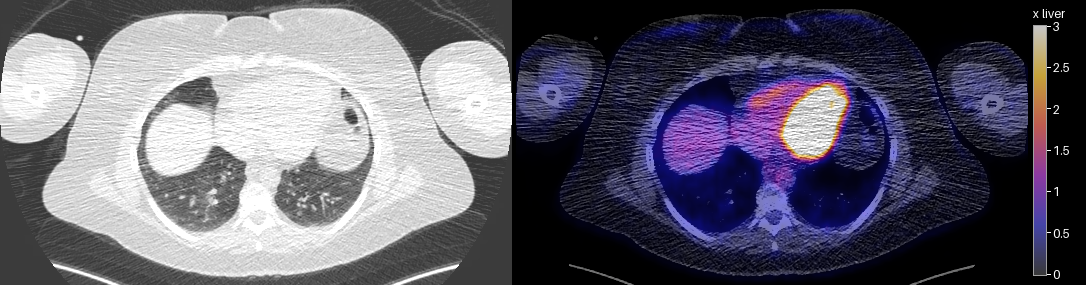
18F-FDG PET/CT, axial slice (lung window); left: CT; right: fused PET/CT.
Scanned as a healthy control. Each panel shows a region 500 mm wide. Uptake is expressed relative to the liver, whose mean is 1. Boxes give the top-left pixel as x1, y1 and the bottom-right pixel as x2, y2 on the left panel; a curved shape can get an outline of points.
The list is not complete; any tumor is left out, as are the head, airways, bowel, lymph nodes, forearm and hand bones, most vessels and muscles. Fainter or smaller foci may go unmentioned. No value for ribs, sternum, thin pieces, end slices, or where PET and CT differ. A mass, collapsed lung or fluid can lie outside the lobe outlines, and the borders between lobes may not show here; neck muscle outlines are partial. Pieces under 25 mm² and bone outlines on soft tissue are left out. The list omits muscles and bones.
Lower chest and upper abdomen.
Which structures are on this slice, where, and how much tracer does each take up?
Liver, x1=150 y1=109 x2=206 y2=169, here 1.0 times the whole liver's mean. Lower lobe of the left lung x1=275 y1=129 x2=374 y2=228: about 0.3 x liver. The lower lobe of the right lung is at x1=138 y1=135 x2=244 y2=232, about 0.4 x liver. Middle lobe of the right lung x1=141 y1=77 x2=217 y2=135: about 0.3 x liver. The upper lobe of the left lung is at x1=341 y1=89 x2=350 y2=102. Heart muscle, outline 309,82 319,82 327,88 330,104 310,152 296,160 286,160 264,141 263,130 281,104, above the display maximum of 3 x liver. Right atrium x1=217 y1=119 x2=257 y2=150: about 1.0 x liver. Left ventricle x1=272 y1=90 x2=322 y2=149: above the display maximum of 3 x liver. The right ventricle is at x1=231 y1=76 x2=303 y2=133, about 1.3 x liver. Aorta x1=261 y1=169 x2=279 y2=185: about 0.9 x liver. The IVC is at x1=231 y1=138 x2=251 y2=154.